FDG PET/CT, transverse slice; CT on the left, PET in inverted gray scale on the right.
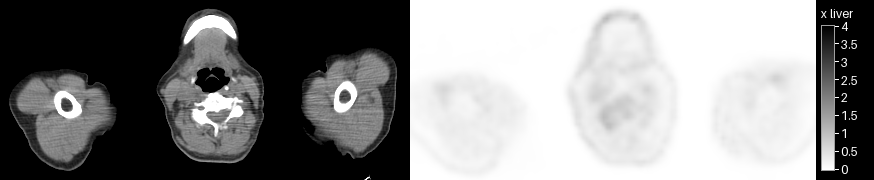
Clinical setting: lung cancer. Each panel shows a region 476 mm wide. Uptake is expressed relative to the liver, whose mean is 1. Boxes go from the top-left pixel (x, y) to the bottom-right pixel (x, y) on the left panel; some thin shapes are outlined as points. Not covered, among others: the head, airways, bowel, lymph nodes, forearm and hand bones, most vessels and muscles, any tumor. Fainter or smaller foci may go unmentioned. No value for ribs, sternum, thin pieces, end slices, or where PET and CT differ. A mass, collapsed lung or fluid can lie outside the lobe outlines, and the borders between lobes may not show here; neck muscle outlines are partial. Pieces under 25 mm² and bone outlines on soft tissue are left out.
Level of the middle cervical spine.
Structures:
- Left humerus: (334, 82) to (356, 112); about 0.3 x liver
- Right humerus: (55, 91) to (80, 118); about 0.3 x liver
- Cervical vertebrae (parts of three levels): (209, 93) to (216, 96) and outline (217, 95) (236, 98) (241, 102) (232, 101) (228, 108) (208, 110) (205, 113) (217, 126) (215, 135) (214, 126) (208, 122) (198, 122) (191, 109) (195, 104) and (233, 106) to (241, 112) and (229, 112) to (241, 117); about 0.7 x liver